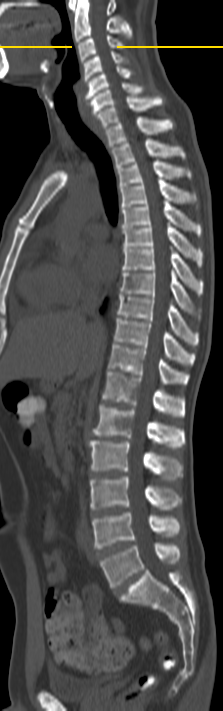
Sagittal CT along the spine; the yellow line, broken over the vertebra, marks the level of the next picture.
The line runs through the body of C3.
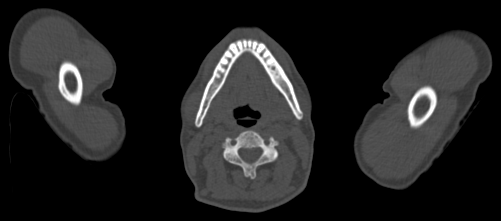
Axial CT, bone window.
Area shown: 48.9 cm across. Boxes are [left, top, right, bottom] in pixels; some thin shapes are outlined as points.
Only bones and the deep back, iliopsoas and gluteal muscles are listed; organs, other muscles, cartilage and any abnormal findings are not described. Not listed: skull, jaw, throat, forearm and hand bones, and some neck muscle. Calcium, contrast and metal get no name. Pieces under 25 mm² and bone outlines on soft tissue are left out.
C3 vertebra: [223, 131, 278, 177]. The left humerus is at [407, 84, 437, 129]. Right humerus: [58, 59, 82, 106].